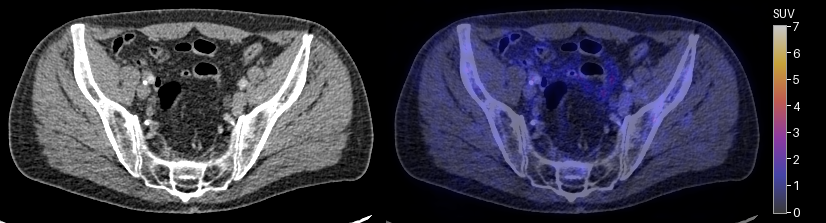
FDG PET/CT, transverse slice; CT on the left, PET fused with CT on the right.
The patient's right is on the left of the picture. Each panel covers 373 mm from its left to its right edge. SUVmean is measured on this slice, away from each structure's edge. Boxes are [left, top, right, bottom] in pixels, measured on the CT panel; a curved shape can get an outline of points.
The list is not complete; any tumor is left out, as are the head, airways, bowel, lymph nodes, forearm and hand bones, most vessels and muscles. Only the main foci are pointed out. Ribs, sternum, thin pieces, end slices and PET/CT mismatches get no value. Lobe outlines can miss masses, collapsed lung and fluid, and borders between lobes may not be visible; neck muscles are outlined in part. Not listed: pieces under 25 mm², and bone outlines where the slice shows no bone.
Pelvic level.
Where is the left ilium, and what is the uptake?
Outline 305,34 312,35 312,38 303,87 297,98 278,115 251,167 236,179 242,117 278,91 301,50; SUVmean about 1.0.
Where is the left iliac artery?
At [238, 79, 246, 87].
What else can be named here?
Left iliopsoas: [245, 39, 301, 102]; SUVmean about 0.8
Left iliac vein: [232, 91, 246, 108]
Sacrum: outline 135,120 140,126 143,144 158,159 165,162 211,162 201,177 205,183 212,182 221,173 221,166 213,163 227,153 232,144 233,129 240,120 234,176 226,188 205,190 200,196 190,196 187,201 182,201 166,188 145,184 139,173 141,159 133,124; SUVmean about 0.6
Left gluteus minimus: outline 315,46 328,52 320,90 308,107 294,118 281,121 282,112 298,98 307,84 309,55; SUVmean about 0.6
Right ilium: outline 78,23 84,28 84,48 92,78 102,92 132,115 138,156 137,168 132,173 119,161 98,109 76,81 71,26; SUVmean about 0.9
Left gluteus medius: outline 329,54 340,65 348,86 346,118 340,127 324,135 270,148 295,117 321,98 327,87 325,63; SUVmean about 0.6
Right gluteus maximus: outline 38,126 66,137 85,151 131,174 143,195 133,195 91,181 53,164 39,142; SUVmean about 0.5
Left gluteus maximus: outline 330,137 340,137 343,142 340,155 334,161 289,171 254,190 240,195 233,193 272,157; SUVmean about 0.5
Right iliopsoas: [87, 42, 138, 102]; SUVmean about 0.7
Right gluteus medius: outline 45,55 54,60 55,81 63,98 106,137 106,147 87,144 69,133 48,127 38,118 35,108 36,72; SUVmean about 0.6
Right iliac artery: [142, 72, 152, 84]
Right gluteus minimus: outline 65,40 69,42 72,76 97,112 98,122 90,121 62,87 56,59; SUVmean about 0.6
Right iliac vein: [138, 83, 149, 98]